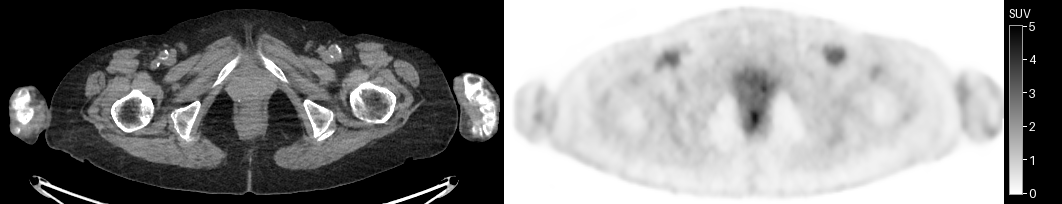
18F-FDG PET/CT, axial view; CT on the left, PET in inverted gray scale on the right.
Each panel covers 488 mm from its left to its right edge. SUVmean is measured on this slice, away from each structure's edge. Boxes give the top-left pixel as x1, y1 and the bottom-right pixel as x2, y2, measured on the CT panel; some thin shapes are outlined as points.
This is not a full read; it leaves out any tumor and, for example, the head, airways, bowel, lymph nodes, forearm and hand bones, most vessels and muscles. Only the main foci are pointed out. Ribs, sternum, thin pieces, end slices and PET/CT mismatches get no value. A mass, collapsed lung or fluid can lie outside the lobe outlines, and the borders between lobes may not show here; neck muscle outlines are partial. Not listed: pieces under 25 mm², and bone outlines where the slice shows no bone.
Pelvis.
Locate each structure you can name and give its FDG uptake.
Outlined structures:
Left femoral artery: x1=331 y1=47 x2=339 y2=55
Left gluteus maximus: x1=277 y1=129 x2=384 y2=168; SUVmean 0.8
Right gluteus maximus: x1=113 y1=136 x2=221 y2=167; SUVmean 0.9
Left iliopsoas: x1=351 y1=69 x2=365 y2=83
Right iliopsoas: x1=134 y1=73 x2=151 y2=91; SUVmean 1.0
Left ischium: x1=303 y1=100 x2=332 y2=140; SUVmean 1.1
Left pubic bone: outline 259,49 266,58 281,70 288,85 262,64 257,55
Right ischium: x1=171 y1=101 x2=199 y2=140; SUVmean 1.0
Right pubic bone: x1=214 y1=57 x2=238 y2=85
Left femur: x1=350 y1=82 x2=395 y2=123; SUVmean 0.6
Right femur: x1=111 y1=90 x2=153 y2=131; SUVmean 0.7